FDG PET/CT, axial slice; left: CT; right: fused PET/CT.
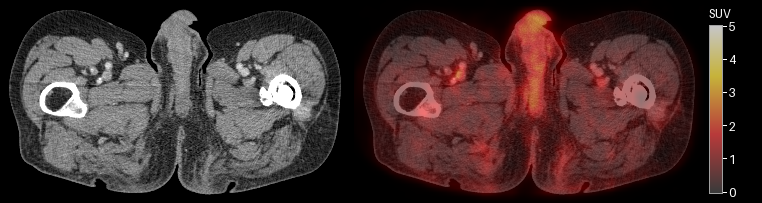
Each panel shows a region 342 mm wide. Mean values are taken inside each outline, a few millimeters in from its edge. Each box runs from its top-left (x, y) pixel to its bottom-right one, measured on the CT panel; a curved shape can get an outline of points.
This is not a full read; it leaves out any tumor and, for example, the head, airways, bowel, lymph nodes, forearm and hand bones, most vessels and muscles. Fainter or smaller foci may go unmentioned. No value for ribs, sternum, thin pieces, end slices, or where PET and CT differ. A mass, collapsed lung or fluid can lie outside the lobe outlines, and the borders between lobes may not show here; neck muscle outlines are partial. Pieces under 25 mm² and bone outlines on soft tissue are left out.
Level of the upper thighs, below the pelvic bones.
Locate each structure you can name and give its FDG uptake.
On this slice:
- Left gluteus maximus: (231, 128) to (297, 175); SUVmean 0.7
- Right gluteus maximus: (41, 126) to (134, 175); SUVmean 0.7
- Left femur: (260, 74) to (301, 108); SUVmean 0.8
- Right femur: (39, 81) to (86, 117); SUVmean 0.9